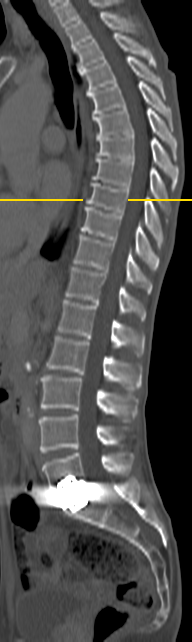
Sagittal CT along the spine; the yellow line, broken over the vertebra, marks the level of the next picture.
The line crosses the T9 vertebral body.
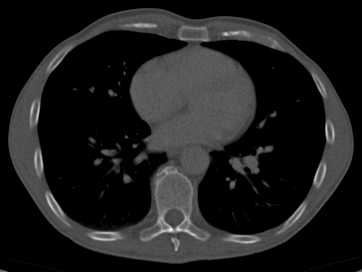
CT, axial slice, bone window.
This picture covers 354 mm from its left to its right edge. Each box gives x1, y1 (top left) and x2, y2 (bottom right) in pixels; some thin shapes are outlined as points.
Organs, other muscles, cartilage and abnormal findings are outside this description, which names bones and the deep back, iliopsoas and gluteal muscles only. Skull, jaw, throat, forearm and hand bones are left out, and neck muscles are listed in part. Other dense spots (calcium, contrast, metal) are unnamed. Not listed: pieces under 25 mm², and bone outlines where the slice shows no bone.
On this slice:
Part of T8: x1=171 y1=236 x2=178 y2=249
T9 vertebra: x1=141 y1=167 x2=207 y2=240
Left 4th rib: x1=272 y1=39 x2=283 y2=49
Left 5th rib: x1=312 y1=73 x2=326 y2=97
Left 6th rib: x1=325 y1=121 x2=334 y2=143
Left 7th rib: x1=313 y1=163 x2=324 y2=188
Left 8th rib: x1=276 y1=203 x2=304 y2=234
Left 9th rib: x1=221 y1=235 x2=258 y2=243
Right 5th rib: x1=47 y1=49 x2=69 y2=72
Right 6th rib: x1=30 y1=99 x2=40 y2=128
Right 7th rib: x1=34 y1=149 x2=43 y2=177
Right 8th rib: x1=45 y1=192 x2=70 y2=226
Right 9th rib: x1=88 y1=232 x2=123 y2=240
Sternum: x1=178 y1=25 x2=207 y2=40
Left deep back muscles: x1=181 y1=236 x2=223 y2=255
Right deep back muscles: x1=131 y1=236 x2=172 y2=255